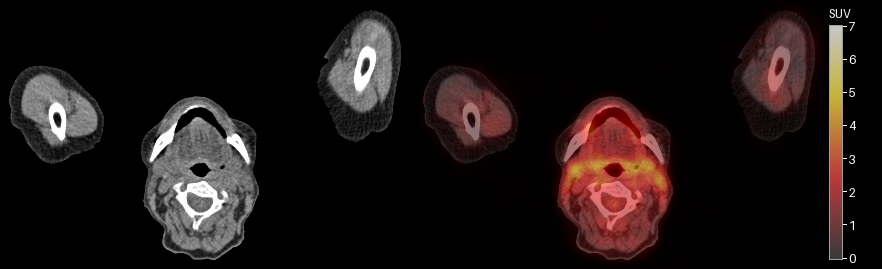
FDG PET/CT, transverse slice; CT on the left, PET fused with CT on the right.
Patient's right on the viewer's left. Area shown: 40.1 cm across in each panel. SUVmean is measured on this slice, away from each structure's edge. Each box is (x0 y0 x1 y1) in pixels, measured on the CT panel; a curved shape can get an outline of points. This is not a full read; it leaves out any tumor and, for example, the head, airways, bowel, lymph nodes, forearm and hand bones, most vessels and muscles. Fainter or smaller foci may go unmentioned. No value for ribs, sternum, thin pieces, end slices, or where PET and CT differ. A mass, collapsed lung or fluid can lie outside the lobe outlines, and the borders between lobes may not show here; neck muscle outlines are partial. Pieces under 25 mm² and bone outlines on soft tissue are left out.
Level of the upper cervical spine.
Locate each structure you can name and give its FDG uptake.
| Structure | Location | Uptake |
|---|---|---|
| left humerus | (354 44 375 91) | SUVmean 1.2 |
| right humerus | (49 102 65 139) | SUVmean 0.6 |
| cervical vertebra | outline 200,182 213,188 218,200 223,199 221,191 227,194 227,199 194,228 191,216 178,201 174,186 182,183 179,190 184,192 189,183 | SUVmean 2.0 |
There is a focus of increased uptake at the level of the upper neck, right of the midline, in front of the spine (peak SUV 4.6 in this picture), at (154 158 194 180). There is a focus of increased uptake at the level of the upper neck, left of the midline, in front of the spine (peak SUV 4.4 in this picture), at (208 159 239 174). There is a focus of increased uptake at the level of the upper neck, far left of the midline (peak SUV 4.1 in this picture), at (240 173 249 186).